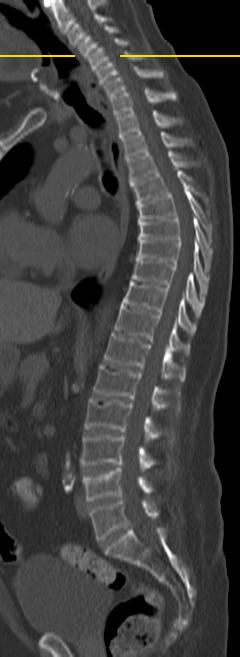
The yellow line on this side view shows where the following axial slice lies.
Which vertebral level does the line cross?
The line crosses the C5 vertebral body.
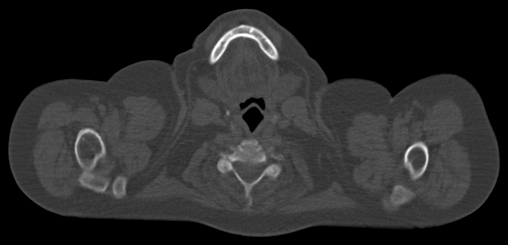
Transverse CT slice, bone window.
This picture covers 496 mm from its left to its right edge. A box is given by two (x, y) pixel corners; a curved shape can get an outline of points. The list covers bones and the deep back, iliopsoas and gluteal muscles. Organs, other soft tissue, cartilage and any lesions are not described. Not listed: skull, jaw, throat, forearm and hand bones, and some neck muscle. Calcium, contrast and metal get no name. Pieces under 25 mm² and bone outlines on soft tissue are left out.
Part of C4: (242, 139)-(256, 143). C5 vertebra at (217, 144)-(282, 172). The part of C6 is at outline (228, 163) (246, 183) (253, 182) (272, 164) (279, 167) (279, 172) (274, 177) (264, 175) (252, 186) (248, 196) (237, 176) (231, 169) (227, 168). The right clavicle is at (113, 177)-(127, 197). Left humerus at (403, 142)-(428, 181). The right humerus is at (74, 128)-(106, 178). The left scapula is at (391, 185)-(414, 206). Right scapula: (78, 169)-(108, 192). The left deep back muscles (part) are at (256, 181)-(279, 206). Right deep back muscles (part): (208, 179)-(232, 200).